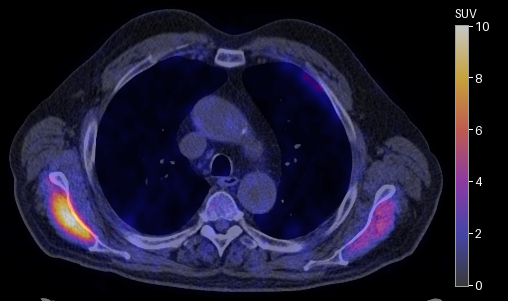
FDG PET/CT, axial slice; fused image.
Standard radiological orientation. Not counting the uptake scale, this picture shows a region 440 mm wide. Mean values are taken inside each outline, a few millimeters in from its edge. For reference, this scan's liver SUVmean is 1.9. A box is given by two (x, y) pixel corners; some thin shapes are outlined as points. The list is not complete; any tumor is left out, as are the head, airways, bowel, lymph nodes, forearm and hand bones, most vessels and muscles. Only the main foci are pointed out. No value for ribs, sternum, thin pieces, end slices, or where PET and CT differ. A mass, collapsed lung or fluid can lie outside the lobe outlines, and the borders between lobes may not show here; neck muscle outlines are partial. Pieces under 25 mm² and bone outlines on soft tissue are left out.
Chest.
Structures:
- Left lower lobe: (255, 189)-(333, 237); SUVmean 0.7, well below the liver
- Right lower lobe: (129, 195)-(203, 234); SUVmean 0.6, well below the liver
- Left upper lobe: (243, 64)-(350, 208); SUVmean 0.5, well below the liver
- Right upper lobe: (97, 58)-(225, 222); SUVmean 0.5, well below the liver
- Aorta: (194, 97)-(260, 154) and (238, 172)-(276, 213); SUVmean 1.2, below the liver
- Left deep back muscles: (227, 243)-(265, 268); SUVmean 1.2
- Right deep back muscles: (180, 241)-(216, 268); SUVmean 1.2
- Left scapula: outline (386, 184) (395, 187) (393, 194) (376, 206) (367, 227) (342, 249) (341, 257) (346, 262) (314, 264) (306, 268) (311, 261) (331, 257) (365, 226) (376, 193)
- Right scapula: outline (52, 172) (64, 175) (69, 201) (78, 218) (103, 244) (127, 253) (128, 257) (91, 249) (95, 243) (94, 237) (73, 215) (65, 191) (51, 181) (49, 175)
- Sternum: (215, 48)-(243, 66)
- Vertebrae (parts of two levels): (204, 191)-(240, 221) and (202, 226)-(212, 230) and (228, 226)-(238, 231) and outline (201, 229) (221, 235) (238, 229) (241, 231) (224, 246) (219, 254) (212, 240) (201, 234) and (241, 237)-(255, 247); SUVmean 1.9
- Right ribs: outline (149, 55) (153, 58) (153, 62) (148, 68) (135, 74) (113, 93) (117, 84) (129, 73) (131, 68) and (84, 121)-(96, 182) and outline (199, 214) (202, 218) (200, 227) (176, 246) (146, 248) (129, 239) (130, 235) (165, 238) (177, 234) (194, 226)
- Left ribs: outline (320, 80) (326, 82) (325, 85) (330, 88) (346, 116) (350, 118) (356, 137) (354, 139) (349, 140) (337, 110) and outline (354, 186) (356, 194) (348, 213) (334, 230) (327, 233) (335, 222) (344, 197) and outline (242, 217) (249, 226) (269, 237) (301, 242) (304, 247) (297, 251) (264, 248) (242, 227)
Increased uptake in the chest, right of the midline, next to the right scapula covers (46, 176)-(98, 244) (peak above SUV 10, the top of the scale). A focus of increased uptake lies in the chest, left of the midline, next to the left scapula, at (348, 199)-(394, 252); peak SUV 4.9 in this picture. There is a focus of increased uptake in the chest, left of the midline, next to the left upper lobe and a left rib (peak SUV 3.6 in this picture), at (303, 72)-(322, 92).